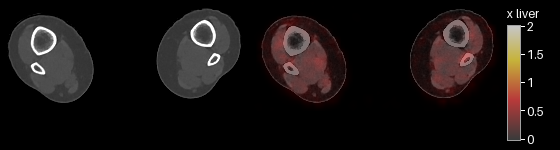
18F-FDG PET/CT, axial view (bone window); left: CT; right: fused PET/CT.
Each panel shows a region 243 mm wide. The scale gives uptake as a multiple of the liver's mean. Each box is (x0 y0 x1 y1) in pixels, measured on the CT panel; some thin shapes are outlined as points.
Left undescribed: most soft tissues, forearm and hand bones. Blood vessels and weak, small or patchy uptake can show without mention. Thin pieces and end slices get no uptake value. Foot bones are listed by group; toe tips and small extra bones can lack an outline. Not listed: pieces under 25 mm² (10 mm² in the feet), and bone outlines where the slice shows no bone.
The slice passes through the lower legs.
Anatomy and uptake:
Left fibula: (208 52 220 65)
Right fibula: (31 62 45 74)
Left tibia: (191 20 216 47); mean uptake 0.1 times the liver's
Right tibia: (29 26 56 56); mean uptake 0.1 times the liver's